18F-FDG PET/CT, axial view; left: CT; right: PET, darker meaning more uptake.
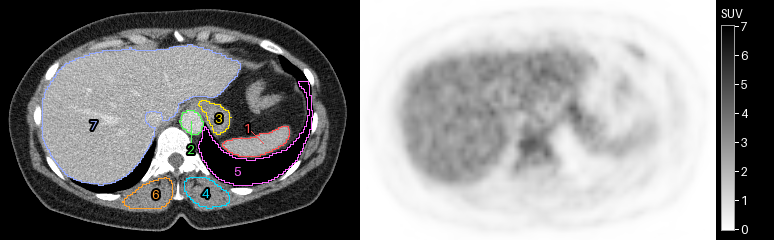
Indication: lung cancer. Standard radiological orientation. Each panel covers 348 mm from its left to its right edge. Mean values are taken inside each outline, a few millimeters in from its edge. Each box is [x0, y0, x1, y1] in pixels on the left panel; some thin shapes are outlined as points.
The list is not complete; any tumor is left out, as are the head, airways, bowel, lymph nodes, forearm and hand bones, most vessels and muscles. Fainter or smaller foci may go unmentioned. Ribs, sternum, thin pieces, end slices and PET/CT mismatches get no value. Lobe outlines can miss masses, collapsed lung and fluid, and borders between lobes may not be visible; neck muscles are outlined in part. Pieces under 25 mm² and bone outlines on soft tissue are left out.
Level of the lung bases and upper abdomen.
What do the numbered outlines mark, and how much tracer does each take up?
1: spleen, SUVmean 1.9, below the liver
2: aorta, SUVmean 2.2, below the liver
3: stomach, SUVmean 3.6, above the liver
4: left deep back muscles, SUVmean 0.8
5: left lower lobe, SUVmean 0.5, well below the liver
6: right deep back muscles, SUVmean 0.8
7: liver, SUVmean 2.8
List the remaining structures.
Right lower lobe: outline 152,147 154,149 148,168 128,188 106,193 85,188 84,184 111,186 128,177
Left upper lobe: [281, 57, 306, 80]
Inferior vena cava: [146, 112, 161, 126]
Vertebrae (parts of two levels): [155, 127, 194, 176] and [176, 187, 180, 199]; SUVmean 3.8
Right ribs: [45, 64, 57, 79] and [35, 107, 40, 123] and [47, 158, 63, 179] and [142, 160, 158, 180] and [98, 194, 118, 199]
Left ribs: [262, 41, 282, 52] and [304, 69, 312, 83] and [312, 113, 317, 131] and [193, 155, 208, 174] and [281, 161, 298, 179] and [232, 189, 251, 194]